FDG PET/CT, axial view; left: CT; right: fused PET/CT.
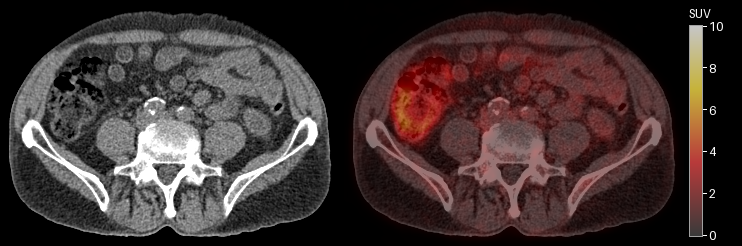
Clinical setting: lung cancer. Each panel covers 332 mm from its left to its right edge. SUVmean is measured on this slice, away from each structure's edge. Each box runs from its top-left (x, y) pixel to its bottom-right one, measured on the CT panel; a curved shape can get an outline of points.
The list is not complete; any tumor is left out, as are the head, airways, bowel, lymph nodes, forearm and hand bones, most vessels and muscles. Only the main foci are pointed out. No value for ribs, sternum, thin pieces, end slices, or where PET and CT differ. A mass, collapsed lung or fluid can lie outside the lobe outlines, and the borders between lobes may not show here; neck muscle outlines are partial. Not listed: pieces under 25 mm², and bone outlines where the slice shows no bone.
Pelvis.
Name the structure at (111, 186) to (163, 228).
Right deep back muscles, SUVmean about 0.7.
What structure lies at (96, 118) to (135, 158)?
Right psoas, SUVmean about 0.8.
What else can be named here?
Left psoas: (205, 123) to (243, 158); SUVmean about 0.9
Left gluteus medius: outline (299, 150) (304, 150) (304, 155) (294, 171) (275, 185) (241, 200) (242, 192) (255, 179); SUVmean about 0.7
Left iliacus: (247, 135) to (290, 166)
Right iliacus: (56, 146) to (89, 169)
Left deep back muscles: (178, 190) to (221, 229); SUVmean about 0.7
Right common iliac vein: (134, 110) to (150, 128)
Right ilium: outline (31, 118) (40, 124) (57, 152) (74, 166) (97, 176) (109, 200) (106, 211) (102, 211) (96, 196) (80, 177) (40, 148) (24, 142) (22, 129); SUVmean about 1.1
Left ilium: outline (305, 116) (315, 123) (317, 135) (314, 142) (307, 143) (274, 168) (253, 178) (225, 215) (224, 198) (234, 179) (277, 159) (290, 145) (299, 121); SUVmean about 1.1
Left common iliac vein: (156, 112) to (172, 118)
Left common iliac artery: (176, 106) to (193, 120)
Right common iliac artery: (144, 98) to (164, 114); SUVmean about 1.5
Vertebrae (parts of two levels): outline (150, 124) (153, 124) (151, 129) (168, 141) (181, 143) (188, 138) (197, 139) (201, 162) (220, 169) (220, 174) (205, 175) (200, 183) (196, 183) (192, 175) (185, 174) (172, 195) (173, 215) (165, 212) (164, 190) (152, 175) (145, 174) (136, 182) (130, 175) (114, 172) (116, 167) (126, 166) (138, 155) (139, 135) and (145, 175) to (150, 180); SUVmean about 1.1
Right gluteus medius: outline (36, 152) (43, 153) (83, 181) (92, 193) (92, 199) (85, 199) (80, 192) (51, 174) (37, 160); SUVmean about 0.8
There is increased uptake outside the named organs at (51, 88) to (86, 131) (peak SUV 5.4 in this picture).